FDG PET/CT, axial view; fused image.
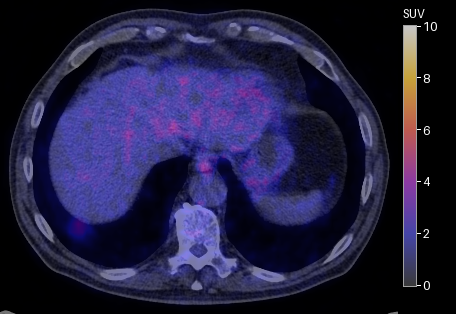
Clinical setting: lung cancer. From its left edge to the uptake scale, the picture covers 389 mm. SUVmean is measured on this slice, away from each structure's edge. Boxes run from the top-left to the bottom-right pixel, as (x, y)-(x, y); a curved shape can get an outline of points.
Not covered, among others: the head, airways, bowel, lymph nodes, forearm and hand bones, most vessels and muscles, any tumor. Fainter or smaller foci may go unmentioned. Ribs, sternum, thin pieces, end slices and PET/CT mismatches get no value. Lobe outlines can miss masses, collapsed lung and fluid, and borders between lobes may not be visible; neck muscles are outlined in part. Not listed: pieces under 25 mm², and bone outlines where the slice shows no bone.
Lower chest and upper abdomen.
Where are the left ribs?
At (303, 51)-(338, 81) and (359, 114)-(371, 145) and (361, 176)-(371, 204) and (322, 234)-(351, 264) and (248, 267)-(283, 281).
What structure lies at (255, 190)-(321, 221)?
Spleen, SUVmean about 1.5.
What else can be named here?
Right ventricle: (231, 73)-(264, 90)
Left upper lobe: (299, 60)-(351, 110); SUVmean about 0.4
Left deep back muscles: (202, 270)-(257, 290); SUVmean about 0.8
Left lower lobe: outline (325, 110) (352, 111) (360, 130) (363, 179) (354, 219) (331, 247) (314, 261) (292, 270) (264, 269) (251, 262) (228, 236) (225, 224) (228, 182) (219, 172) (219, 160) (229, 162) (230, 170) (243, 185) (255, 212) (267, 222) (301, 226) (321, 219) (341, 199) (348, 172) (344, 133) (332, 114); SUVmean about 0.4
Liver: (50, 66)-(261, 219); SUVmean about 2.1
Inferior vena cava: (155, 139)-(181, 156); SUVmean about 1.2
Vertebrae (parts of two levels): (168, 204)-(233, 277) and (191, 281)-(201, 289); SUVmean about 1.8
Right ribs: (67, 45)-(84, 71) and (31, 102)-(43, 127) and (24, 159)-(32, 181) and (36, 214)-(53, 242) and (102, 268)-(135, 279)
Stomach: (244, 134)-(292, 185); SUVmean about 1.4
Right deep back muscles: (139, 265)-(192, 287); SUVmean about 0.8
Right lower lobe: outline (96, 51) (100, 51) (97, 59) (73, 88) (47, 142) (47, 175) (63, 209) (87, 225) (101, 225) (132, 216) (155, 166) (178, 157) (186, 159) (186, 172) (172, 199) (164, 238) (149, 255) (127, 266) (107, 266) (68, 249) (42, 215) (34, 193) (34, 145) (48, 102) (59, 83); SUVmean about 0.5
Aorta: (190, 174)-(227, 205); SUVmean about 1.6